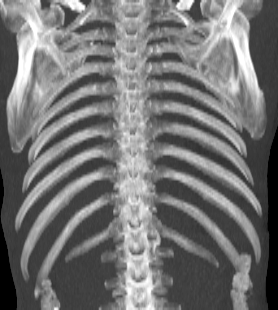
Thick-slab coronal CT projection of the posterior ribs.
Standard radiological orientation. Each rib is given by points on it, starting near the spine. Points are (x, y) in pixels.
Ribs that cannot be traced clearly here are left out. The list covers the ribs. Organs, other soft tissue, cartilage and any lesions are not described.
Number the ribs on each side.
Right 1st rib: (102, 5) (82, 13)
Left 1st rib: (161, 5) (181, 11)
Right 2nd rib: (103, 16)
Left 2nd rib: (161, 16) (181, 23)
Right 3rd rib: (102, 35) (83, 34)
Left 3rd rib: (161, 32) (182, 32)
Right 4th rib: (102, 50)
Left 4th rib: (161, 48)
Right 5th rib: (102, 68) (82, 73) (60, 91)
Left 5th rib: (160, 68) (181, 68) (201, 82)
Right 6th rib: (102, 89) (81, 92) (61, 106)
Left 6th rib: (160, 86) (181, 88) (202, 98)
Right 7th rib: (102, 108) (82, 113) (61, 124)
Left 7th rib: (161, 107) (181, 109) (203, 118)
Right 8th rib: (104, 131) (83, 135) (62, 147)
Left 8th rib: (162, 126) (183, 130) (204, 139)
Right 9th rib: (104, 150) (84, 156) (63, 170)
Left 9th rib: (162, 148) (184, 154) (205, 165)
Right 10th rib: (105, 171) (84, 181) (64, 196)
Left 10th rib: (163, 170) (184, 178) (205, 191)
Right 11th rib: (105, 199) (85, 211) (65, 233)
Left 11th rib: (164, 197) (185, 206) (206, 222)
Right 12th rib: (107, 232) (87, 244) (68, 257)
Left 12th rib: (166, 232) (187, 243) (209, 255)